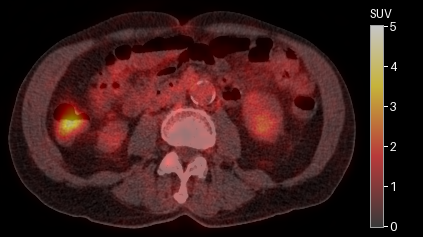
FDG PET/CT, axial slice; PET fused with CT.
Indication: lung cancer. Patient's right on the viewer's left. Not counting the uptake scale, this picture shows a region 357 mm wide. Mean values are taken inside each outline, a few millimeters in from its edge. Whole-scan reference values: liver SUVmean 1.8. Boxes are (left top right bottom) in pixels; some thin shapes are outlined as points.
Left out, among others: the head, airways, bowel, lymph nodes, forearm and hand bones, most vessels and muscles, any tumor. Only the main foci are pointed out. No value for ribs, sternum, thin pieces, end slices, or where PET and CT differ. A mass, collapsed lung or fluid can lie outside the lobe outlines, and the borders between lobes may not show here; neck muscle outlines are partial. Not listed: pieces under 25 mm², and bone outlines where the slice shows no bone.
Abdomen.
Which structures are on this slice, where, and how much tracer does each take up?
[{"structure": "left kidney", "location": "(244 94 283 139)", "uptake": "mean SUV 1.6, similar to the liver"}, {"structure": "right kidney", "location": "(97 122 127 151)"}, {"structure": "aorta", "location": "(190 80 215 104)", "uptake": "mean SUV 1.5, below the liver"}, {"structure": "IVC", "location": "(165 91 184 102)"}, {"structure": "left paraspinal muscles", "location": "(191 169 250 213)", "uptake": "mean SUV 0.5"}, {"structure": "right paraspinal muscles", "location": "(116 169 173 210)", "uptake": "mean SUV 0.6"}, {"structure": "left psoas muscle", "location": "(216 112 239 154)", "uptake": "mean SUV 0.6"}, {"structure": "right psoas muscle", "location": "(128 115 158 153)", "uptake": "mean SUV 0.6"}, {"structure": "vertebrae (parts of two levels)", "location": "(160 108 215 148) and (157 152 176 174) and (196 157 207 178) and outline 176,160 184,174 188,165 193,162 198,163 201,171 198,172 199,176 190,174 187,177 184,183 187,196 181,202 174,198 174,194 179,191 182,179 175,171 167,171 168,165", "uptake": "mean SUV 1.1"}]